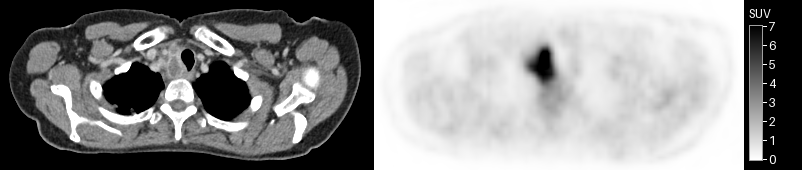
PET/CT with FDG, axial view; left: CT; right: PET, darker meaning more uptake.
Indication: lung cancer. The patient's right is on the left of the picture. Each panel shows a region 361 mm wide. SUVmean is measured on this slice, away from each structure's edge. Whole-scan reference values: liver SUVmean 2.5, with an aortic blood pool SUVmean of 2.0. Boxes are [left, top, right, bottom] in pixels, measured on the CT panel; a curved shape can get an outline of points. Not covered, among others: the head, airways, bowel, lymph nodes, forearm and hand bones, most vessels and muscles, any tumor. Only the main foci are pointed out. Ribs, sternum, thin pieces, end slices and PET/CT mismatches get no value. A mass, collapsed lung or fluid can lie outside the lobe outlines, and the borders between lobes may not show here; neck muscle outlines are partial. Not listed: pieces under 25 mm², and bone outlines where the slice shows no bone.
Lower neck and top of the chest.
| Structure | Location | Uptake |
|---|---|---|
| left upper lobe | [197, 62, 249, 118] | SUVmean about 0.6, well below the liver |
| right upper lobe | [105, 64, 162, 113] | SUVmean about 0.7, well below the liver |
| left thyroid lobe | [187, 44, 199, 53] | - |
| right thyroid lobe | [170, 46, 181, 59] | - |
| left deep back muscles | [183, 119, 207, 138] | SUVmean about 1.0 |
| right deep back muscles | [150, 118, 173, 137] | SUVmean about 1.1 |
| left clavicle | [197, 30, 234, 56] | SUVmean about 0.8 |
| right clavicle | [133, 30, 162, 50] | SUVmean about 0.9 |
| left humerus | [299, 67, 320, 91] | - |
| left scapula | outline 296,82 314,92 311,101 297,108 307,123 298,141 293,140 294,116 290,112 278,116 273,108 290,95 | SUVmean about 1.6 |
| right scapula | outline 55,84 69,88 77,113 90,120 100,120 119,130 121,135 96,124 79,122 75,127 78,140 73,140 65,101 51,89 | SUVmean about 1.0 |
| vertebrae (parts of two levels) | [165, 79, 193, 101] and outline 160,107 170,108 176,113 181,113 186,108 195,108 195,112 181,122 179,138 176,138 176,125 173,119 and [151, 113, 159, 123] and [199, 119, 204, 126] | SUVmean about 2.5 |
| right ribs | [116, 62, 130, 74] and [91, 82, 101, 98] and [100, 108, 151, 123] | - |
| left ribs | [234, 69, 247, 80] and [250, 96, 261, 110] and [208, 116, 245, 130] | - |
There is a focus of increased uptake in the lower neck or upper chest, near the midline, next to the spine and the right upper lobe (peak over SUV 7, where the scale ends), at [152, 46, 182, 84].